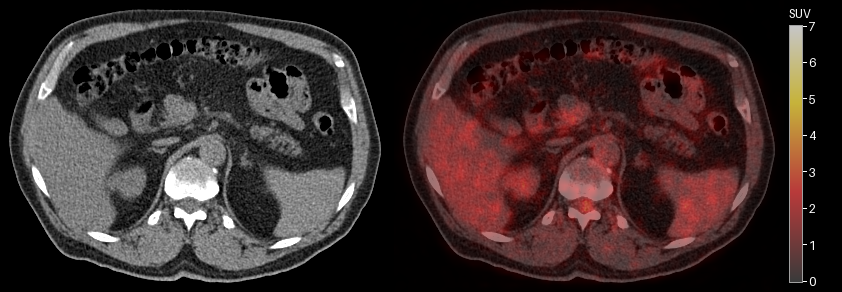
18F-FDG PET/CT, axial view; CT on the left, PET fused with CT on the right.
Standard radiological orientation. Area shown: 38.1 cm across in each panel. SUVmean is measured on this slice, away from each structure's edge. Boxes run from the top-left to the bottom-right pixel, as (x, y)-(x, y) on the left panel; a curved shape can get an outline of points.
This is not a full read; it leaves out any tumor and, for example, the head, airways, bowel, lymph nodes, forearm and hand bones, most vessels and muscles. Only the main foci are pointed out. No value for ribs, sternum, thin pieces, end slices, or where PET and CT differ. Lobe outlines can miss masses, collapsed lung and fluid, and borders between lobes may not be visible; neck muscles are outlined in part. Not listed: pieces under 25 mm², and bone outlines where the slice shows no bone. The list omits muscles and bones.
The slice passes through the abdomen.
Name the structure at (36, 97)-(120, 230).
Liver, SUVmean 1.7.
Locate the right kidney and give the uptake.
At (107, 166)-(146, 197); SUVmean 1.9, similar to the liver.
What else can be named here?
Right adrenal gland: (149, 148)-(165, 153)
Left adrenal gland: (241, 148)-(251, 165)
Portal and splenic vein: (183, 103)-(195, 120) and (220, 114)-(229, 117)
Inferior vena cava: (153, 137)-(177, 145)
Pancreas: (250, 126)-(300, 154) and (164, 94)-(186, 125); SUVmean 1.2, below the liver
Spleen: (266, 168)-(343, 236); SUVmean 1.7, similar to the liver
Aorta: (200, 137)-(225, 165); SUVmean 1.3, below the liver